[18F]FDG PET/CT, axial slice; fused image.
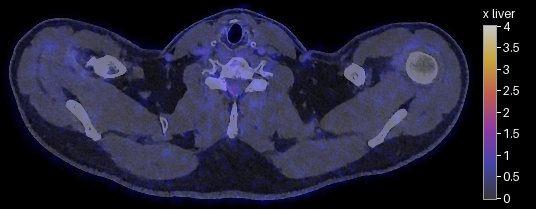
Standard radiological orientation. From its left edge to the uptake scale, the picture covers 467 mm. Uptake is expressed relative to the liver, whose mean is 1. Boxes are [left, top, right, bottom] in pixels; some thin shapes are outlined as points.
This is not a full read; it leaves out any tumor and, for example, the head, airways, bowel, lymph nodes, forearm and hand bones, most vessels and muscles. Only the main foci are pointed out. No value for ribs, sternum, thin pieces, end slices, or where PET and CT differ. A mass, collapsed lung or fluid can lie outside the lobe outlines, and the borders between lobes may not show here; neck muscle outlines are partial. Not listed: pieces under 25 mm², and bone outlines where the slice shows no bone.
Lower neck.
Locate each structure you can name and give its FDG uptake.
Left paraspinal muscles (part) [241, 100, 270, 141]: about 0.4 x liver. Right paraspinal muscles (part) [200, 101, 225, 134]: about 0.3 x liver. Left clavicle, [344, 62, 367, 84], about 0.3 x liver. Right clavicle, [93, 56, 128, 78], about 0.3 x liver. The left humerus is at [402, 47, 440, 87], about 0.1 x liver. Left scapula: outline 399,110 406,111 404,118 384,136 381,144 368,147 368,143 381,132 387,120. Right scapula, outline 69,100 82,105 102,142 95,142 87,136 83,123 67,107, about 0.3 x liver. Cervical vertebrae (parts of two levels), [206, 57, 269, 79] and [206, 79, 224, 89] and [249, 79, 266, 89] and [229, 94, 240, 129], about 0.6 x liver.